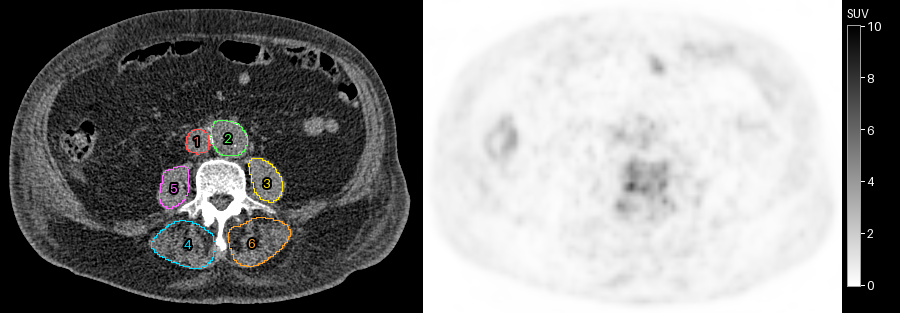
18F-FDG PET/CT, axial view; left: CT; right: PET, darker meaning more uptake.
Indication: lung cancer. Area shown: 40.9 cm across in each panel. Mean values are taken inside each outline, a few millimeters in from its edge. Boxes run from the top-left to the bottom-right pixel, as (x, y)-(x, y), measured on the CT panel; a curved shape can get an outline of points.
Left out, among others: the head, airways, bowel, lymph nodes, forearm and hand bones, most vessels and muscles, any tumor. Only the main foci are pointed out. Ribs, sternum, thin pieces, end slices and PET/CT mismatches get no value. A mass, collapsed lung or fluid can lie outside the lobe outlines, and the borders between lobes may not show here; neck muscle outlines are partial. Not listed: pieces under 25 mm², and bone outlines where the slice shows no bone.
The slice passes through the abdomen.
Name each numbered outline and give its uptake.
1: IVC, mean SUV 1.7
2: aorta, mean SUV 1.6
3: left psoas muscle, mean SUV 1.1
4: right paraspinal muscles, mean SUV 0.8
5: right psoas muscle, mean SUV 0.8
6: left paraspinal muscles, mean SUV 0.8
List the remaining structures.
Vertebrae (parts of two levels): outline (216, 160) (235, 163) (244, 173) (245, 194) (273, 210) (242, 206) (222, 224) (221, 243) (217, 243) (219, 221) (215, 216) (205, 217) (201, 209) (195, 216) (189, 216) (188, 211) (179, 211) (196, 199) (196, 176) (200, 166) and (205, 217)-(213, 225); mean SUV 3.4